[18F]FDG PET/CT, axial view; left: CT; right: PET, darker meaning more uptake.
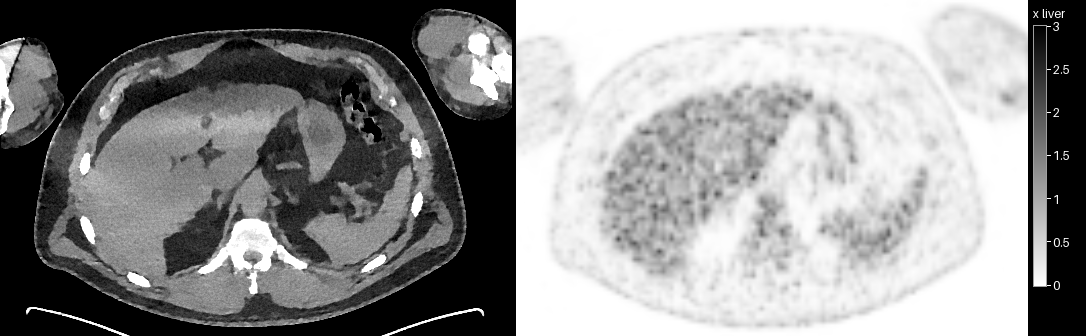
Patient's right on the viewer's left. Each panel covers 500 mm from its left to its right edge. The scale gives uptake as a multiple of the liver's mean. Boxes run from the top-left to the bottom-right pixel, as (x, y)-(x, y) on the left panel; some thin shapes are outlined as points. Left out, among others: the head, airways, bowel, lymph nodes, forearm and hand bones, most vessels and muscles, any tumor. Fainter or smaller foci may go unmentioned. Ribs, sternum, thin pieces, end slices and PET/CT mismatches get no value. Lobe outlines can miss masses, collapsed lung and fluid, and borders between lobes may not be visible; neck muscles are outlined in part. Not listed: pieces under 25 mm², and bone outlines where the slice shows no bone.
The slice passes through the abdomen.
On this slice:
Left adrenal gland: (284, 185)-(297, 202)
Right adrenal gland: (210, 194)-(226, 210)
Liver: (86, 83)-(303, 274); mean uptake on this slice 1.0 times the whole liver's mean
Spleen: outline (405, 166) (412, 169) (412, 185) (406, 214) (395, 234) (380, 250) (358, 262) (342, 263) (333, 259) (310, 231) (310, 226) (327, 215) (338, 215) (351, 223) (370, 220) (381, 210) (385, 197); mean uptake 0.9 times the liver's
Stomach: (296, 99)-(344, 173); mean uptake 0.6 times the liver's
Aorta: (241, 186)-(266, 216); mean uptake 1.0 times the liver's
Inferior vena cava: (213, 171)-(238, 190); mean uptake 0.9 times the liver's
Portal and splenic vein: outline (336, 180) (343, 181) (365, 201) (372, 203) (374, 207) (370, 209) (370, 214) (367, 216) (365, 214) (367, 208) (361, 204) (361, 213) (356, 214) (350, 195) (335, 184) and (175, 155)-(205, 173)
Left deep back muscles: (260, 267)-(340, 303); mean uptake 0.2 times the liver's
Right deep back muscles: (174, 270)-(248, 309); mean uptake 0.2 times the liver's
Left humerus: (471, 68)-(498, 98); mean uptake 0.1 times the liver's
Right humerus: (0, 68)-(14, 131)
Vertebrae (parts of two levels): (224, 220)-(275, 274) and (249, 275)-(257, 293); mean uptake 0.8 times the liver's
Right ribs: (81, 153)-(90, 174) and (81, 216)-(94, 243) and (198, 248)-(227, 273) and (127, 273)-(148, 286)
Left ribs: (412, 139)-(420, 157) and (412, 193)-(422, 215) and (276, 246)-(306, 268) and (361, 255)-(385, 271)